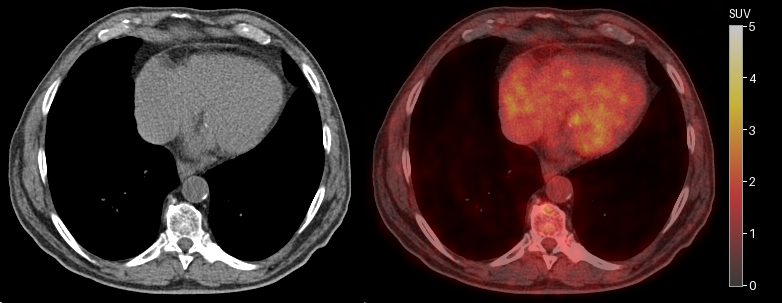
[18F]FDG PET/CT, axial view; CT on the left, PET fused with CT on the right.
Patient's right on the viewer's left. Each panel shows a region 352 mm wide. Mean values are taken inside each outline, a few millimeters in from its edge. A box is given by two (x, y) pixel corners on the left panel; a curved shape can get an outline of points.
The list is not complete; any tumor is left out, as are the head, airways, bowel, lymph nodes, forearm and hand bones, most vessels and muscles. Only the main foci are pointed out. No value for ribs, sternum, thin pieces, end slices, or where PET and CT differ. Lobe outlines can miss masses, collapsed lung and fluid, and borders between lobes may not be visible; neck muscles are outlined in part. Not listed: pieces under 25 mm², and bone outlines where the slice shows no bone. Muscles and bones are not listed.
Chest.
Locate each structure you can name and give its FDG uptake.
On this slice:
- Left lower lobe: (207, 88)-(323, 260); SUVmean about 0.3
- Right lower lobe: (47, 101)-(178, 260); SUVmean about 0.4
- Right middle lobe: (47, 37)-(141, 130); SUVmean about 0.2
- Left upper lobe: (282, 54)-(304, 87)
- Myocardium: outline (264, 70) (272, 71) (283, 80) (286, 87) (283, 110) (258, 146) (241, 155) (222, 155) (216, 148) (232, 147) (246, 141) (274, 109) (281, 93) (279, 85) (269, 76) (256, 79) (227, 106) (211, 115) (201, 130) (197, 124) (199, 111) (237, 80); SUVmean about 1.6
- Left atrium: (191, 134)-(212, 152)
- Right atrium: (136, 62)-(192, 141); SUVmean about 2.0
- Left ventricle: (202, 77)-(280, 147); SUVmean about 2.1
- Right ventricle: (174, 54)-(264, 112); SUVmean about 1.7
- Aorta: (182, 176)-(209, 201); SUVmean about 1.4
- Inferior vena cava: (137, 125)-(173, 144)